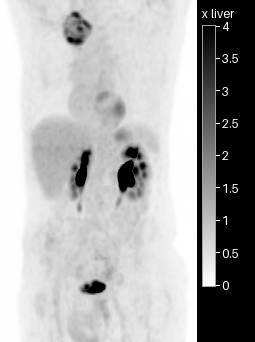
FDG PET maximum intensity projection (MIP), left anterior oblique view, rotated 25°, shoulders to thighs, in inverted gray scale.
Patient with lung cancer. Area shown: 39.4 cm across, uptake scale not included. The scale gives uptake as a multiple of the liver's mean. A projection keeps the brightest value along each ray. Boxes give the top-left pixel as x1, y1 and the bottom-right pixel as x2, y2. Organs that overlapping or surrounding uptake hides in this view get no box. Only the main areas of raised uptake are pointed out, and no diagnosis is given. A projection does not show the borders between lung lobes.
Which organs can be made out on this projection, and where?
From top to bottom:
Heart: x1=65 y1=74 x2=127 y2=132; peak uptake 2.3 times the liver's mean
Liver: x1=29 y1=117 x2=112 y2=200; projected value about 1.1 x the liver's mean
Spleen: x1=118 y1=124 x2=160 y2=157; projected value about 0.8 x the liver's mean
Right kidney: x1=65 y1=139 x2=96 y2=202; peak over 4 x liver, where the scale ends
Left kidney: x1=115 y1=139 x2=153 y2=202; peak over 4 x liver, where the scale ends
Urinary bladder: x1=75 y1=279 x2=109 y2=297; peak over 4 x liver, where the scale ends
Increased uptake in the chest, right of the midline covers x1=62 y1=9 x2=93 y2=47 (peak over 4 x liver, where the scale ends).